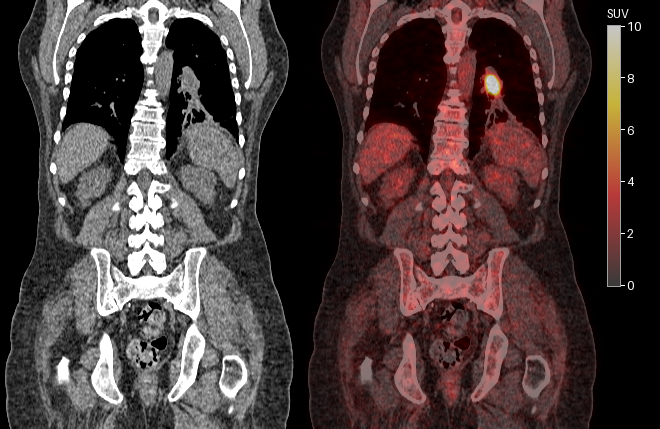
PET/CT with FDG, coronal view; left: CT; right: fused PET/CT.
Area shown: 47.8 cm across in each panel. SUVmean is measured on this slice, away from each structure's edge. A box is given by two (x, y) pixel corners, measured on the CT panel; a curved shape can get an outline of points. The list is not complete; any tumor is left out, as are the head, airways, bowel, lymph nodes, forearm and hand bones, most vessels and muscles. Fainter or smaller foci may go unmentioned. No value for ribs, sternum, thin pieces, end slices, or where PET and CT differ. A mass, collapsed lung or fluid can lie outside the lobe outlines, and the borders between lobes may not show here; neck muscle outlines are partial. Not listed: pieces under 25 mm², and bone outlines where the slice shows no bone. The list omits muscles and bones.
The plane lies in the back part of the trunk.
The left kidney is at (180, 165)-(214, 201), SUVmean 2.1. Right kidney, (76, 167)-(109, 205), SUVmean 2.2. The liver is at (56, 124)-(108, 183), SUVmean 2.5. Left lower lobe outline (196, 75) (231, 88) (233, 102) (235, 103) (237, 138) (228, 128) (218, 123) (213, 113) (216, 111) (220, 114) (227, 112) (230, 108) (228, 99) (224, 96) (220, 96) (216, 100) (212, 96) (208, 98) and (166, 92)-(181, 158) and (173, 60)-(183, 74): SUVmean 0.7. Right lower lobe (63, 56)-(142, 160): SUVmean 0.6. The left upper lobe is at (166, 19)-(230, 87), SUVmean 0.6. Right upper lobe, (74, 19)-(141, 74), SUVmean 0.5. Spleen, (187, 124)-(239, 186), SUVmean 2.1. Aorta (154, 51)-(172, 96): SUVmean 2.1. Pulmonary artery, (186, 77)-(198, 89), overlapped by the focus.
A focus of increased uptake lies at the edge of the pulmonary artery, at (180, 71)-(197, 96); peak above SUV 10, the top of the scale.